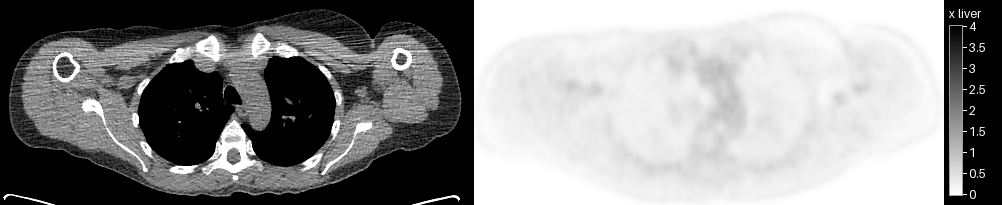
[18F]FDG PET/CT, transverse slice; left: CT; right: PET, darker meaning more uptake.
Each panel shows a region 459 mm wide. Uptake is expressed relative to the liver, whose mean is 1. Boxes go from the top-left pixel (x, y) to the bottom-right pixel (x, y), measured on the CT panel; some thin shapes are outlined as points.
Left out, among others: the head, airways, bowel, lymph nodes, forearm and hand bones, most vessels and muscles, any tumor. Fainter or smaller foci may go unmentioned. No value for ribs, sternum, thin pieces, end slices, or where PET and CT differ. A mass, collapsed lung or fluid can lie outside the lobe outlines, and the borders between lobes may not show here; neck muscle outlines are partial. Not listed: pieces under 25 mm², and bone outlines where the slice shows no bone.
Chest.
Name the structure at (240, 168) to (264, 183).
Left paraspinal muscles, about 0.5 x liver.
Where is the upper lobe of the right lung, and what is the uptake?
At (140, 61) to (234, 162); about 0.3 x liver.
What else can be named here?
Aorta: (238, 74) to (271, 126); about 0.8 x liver
Left humerus: (391, 48) to (411, 69); about 0.4 x liver
Right ribs: (170, 48) to (183, 61) and (139, 78) to (149, 94) and (133, 113) to (138, 126) and (140, 142) to (150, 155) and (212, 143) to (220, 158) and (170, 165) to (195, 173)
Vertebrae (parts of two levels): (222, 122) to (244, 137) and outline (222, 141) (244, 141) (246, 157) (259, 162) (261, 169) (256, 164) (250, 164) (236, 172) (224, 167) (214, 167) (207, 174) (204, 172) (208, 164) (218, 161) (222, 155)
Left ribs: (277, 44) to (296, 57) and (319, 65) to (330, 77) and (334, 91) to (341, 103) and (333, 121) to (338, 135) and (246, 142) to (253, 154) and (305, 153) to (321, 169)
Lower lobe of the left lung: outline (243, 124) (281, 146) (310, 155) (288, 165) (264, 160) (255, 151); about 0.3 x liver
Right humerus: (53, 52) to (79, 82); about 0.3 x liver
Left scapula: (323, 122) to (371, 172)
Right paraspinal muscles: (202, 170) to (232, 184); about 0.5 x liver
Upper lobe of the left lung: (257, 58) to (334, 154); about 0.3 x liver
Lower lobe of the right lung: outline (217, 135) (213, 151) (205, 159) (194, 163) (178, 163)
Right scapula: outline (89, 97) (100, 104) (106, 126) (112, 135) (138, 156) (145, 170) (136, 156) (112, 138) (96, 113) (84, 110) (83, 102)
Left clavicle: (249, 34) to (271, 56); about 0.5 x liver
Right clavicle: (193, 36) to (221, 60); about 0.5 x liver